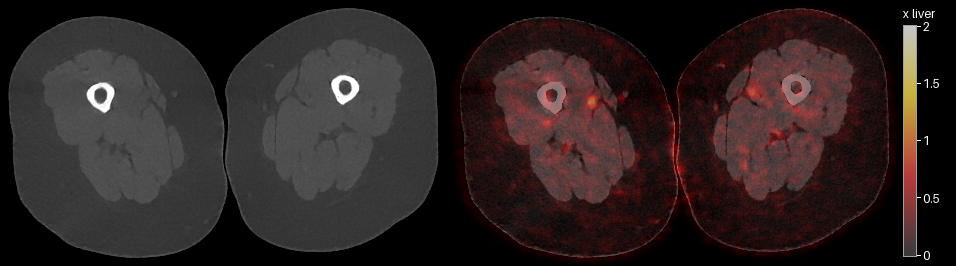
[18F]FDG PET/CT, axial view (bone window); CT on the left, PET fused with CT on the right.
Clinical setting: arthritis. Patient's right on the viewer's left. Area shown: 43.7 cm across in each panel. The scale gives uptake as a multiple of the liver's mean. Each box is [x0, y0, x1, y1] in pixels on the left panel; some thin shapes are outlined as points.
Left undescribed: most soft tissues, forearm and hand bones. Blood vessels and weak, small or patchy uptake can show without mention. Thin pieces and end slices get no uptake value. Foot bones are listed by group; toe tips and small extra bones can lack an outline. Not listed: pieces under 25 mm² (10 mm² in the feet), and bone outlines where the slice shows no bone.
Thighs.
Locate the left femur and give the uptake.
At [330, 73, 359, 104]; about 0.2 x liver.
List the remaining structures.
Right femur: [86, 81, 114, 112]; about 0.3 x liver